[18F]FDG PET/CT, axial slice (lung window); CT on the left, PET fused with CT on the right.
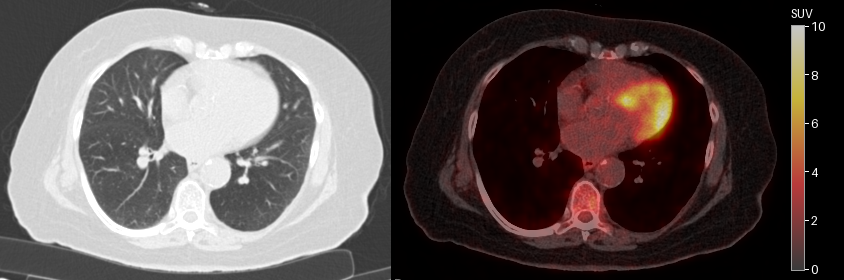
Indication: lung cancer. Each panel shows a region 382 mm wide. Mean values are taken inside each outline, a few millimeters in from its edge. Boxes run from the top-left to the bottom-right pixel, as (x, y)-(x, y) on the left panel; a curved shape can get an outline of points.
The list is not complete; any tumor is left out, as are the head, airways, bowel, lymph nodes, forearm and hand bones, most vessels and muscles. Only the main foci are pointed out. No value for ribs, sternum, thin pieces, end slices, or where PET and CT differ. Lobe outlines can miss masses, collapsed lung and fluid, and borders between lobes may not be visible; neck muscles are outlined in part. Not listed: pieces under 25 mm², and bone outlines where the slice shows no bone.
The slice passes through the chest.
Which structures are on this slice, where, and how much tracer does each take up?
[{"structure": "left lower lobe", "location": "(209, 123)-(315, 230)", "uptake": "SUVmean about 0.6"}, {"structure": "right lower lobe", "location": "(79, 125)-(187, 228)", "uptake": "SUVmean about 0.6"}, {"structure": "right middle lobe", "location": "(80, 48)-(187, 134)", "uptake": "SUVmean about 0.6"}, {"structure": "left upper lobe", "location": "outline (259, 54) (270, 55) (284, 63) (307, 86) (315, 117) (313, 124) (300, 122) (263, 136) (276, 119) (279, 92) (261, 65) (239, 59)", "uptake": "SUVmean about 0.6"}, {"structure": "myocardium", "location": "outline (254, 77) (272, 83) (278, 94) (278, 110) (272, 124) (262, 133) (242, 141) (236, 132) (250, 128) (263, 118) (268, 108) (268, 95) (259, 87) (248, 88) (235, 101) (223, 101) (219, 94)", "uptake": "SUVmean about 6.4"}, {"structure": "left atrium", "location": "(168, 115)-(235, 156)", "uptake": "SUVmean about 1.8"}, {"structure": "right atrium", "location": "(160, 74)-(188, 118)", "uptake": "SUVmean about 1.6"}, {"structure": "left ventricle", "location": "(213, 88)-(267, 131)", "uptake": "SUVmean about 4.2"}, {"structure": "right ventricle", "location": "(191, 62)-(253, 94)", "uptake": "SUVmean about 1.8"}, {"structure": "aorta", "location": "(200, 159)-(230, 187) and (193, 99)-(205, 113)", "uptake": "SUVmean about 1.6"}, {"structure": "left deep back muscles", "location": "(194, 231)-(228, 247)", "uptake": "SUVmean about 0.9"}, {"structure": "right deep back muscles", "location": "(156, 229)-(185, 244)", "uptake": "SUVmean about 0.9"}, {"structure": "sternum", "location": "(199, 50)-(222, 58)"}, {"structure": "vertebrae (parts of two levels)", "location": "(162, 182)-(216, 235) and (186, 231)-(193, 239)", "uptake": "SUVmean about 3.4"}, {"structure": "right ribs", "location": "(88, 65)-(107, 84) and (74, 112)-(81, 139) and outline (82, 174) (96, 204) (116, 225) (142, 231) (169, 222) (153, 235) (125, 235) (112, 230) (92, 208) (83, 187) and (170, 209)-(174, 218)"}, {"structure": "left ribs", "location": "(293, 69)-(307, 84) and (314, 103)-(322, 122) and (310, 142)-(318, 167)"}]